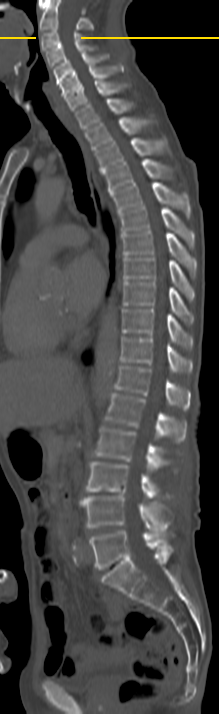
The yellow line on this side view shows where the following axial slice lies.
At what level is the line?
The slice is at C3.
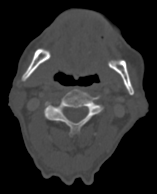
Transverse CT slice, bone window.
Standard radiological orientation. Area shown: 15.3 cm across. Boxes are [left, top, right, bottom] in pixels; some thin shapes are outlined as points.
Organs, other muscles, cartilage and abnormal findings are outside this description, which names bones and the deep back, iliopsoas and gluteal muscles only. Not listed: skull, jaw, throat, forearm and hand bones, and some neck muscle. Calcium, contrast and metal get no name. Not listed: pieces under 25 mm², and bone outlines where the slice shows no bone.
Anatomy:
- C3 vertebra: outline 75,89 93,98 98,96 92,101 103,109 85,121 78,132 70,134 70,127 64,121 50,120 47,113 60,106 61,99
- Part of C4: [45, 106, 54, 115]